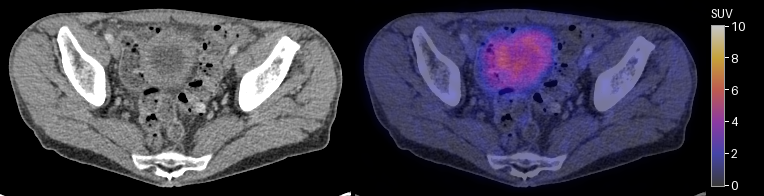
[18F]FDG PET/CT, axial slice; CT on the left, PET fused with CT on the right.
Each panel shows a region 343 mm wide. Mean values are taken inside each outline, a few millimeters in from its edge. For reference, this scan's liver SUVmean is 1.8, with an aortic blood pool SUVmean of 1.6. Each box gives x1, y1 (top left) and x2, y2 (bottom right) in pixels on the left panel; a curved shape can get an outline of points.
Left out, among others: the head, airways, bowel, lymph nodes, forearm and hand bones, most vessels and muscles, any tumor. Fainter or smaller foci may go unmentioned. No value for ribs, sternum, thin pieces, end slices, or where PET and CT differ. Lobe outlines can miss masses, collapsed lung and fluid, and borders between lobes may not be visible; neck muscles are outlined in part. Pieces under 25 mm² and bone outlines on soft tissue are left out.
Pelvic level.
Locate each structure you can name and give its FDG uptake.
| Structure | Location | Uptake |
|---|---|---|
| left external iliac artery | x1=229 y1=44 x2=237 y2=54 | - |
| right external iliac artery | x1=104 y1=32 x2=112 y2=42 | - |
| left external iliac vein | x1=222 y1=53 x2=232 y2=68 | - |
| right external iliac vein | x1=110 y1=41 x2=120 y2=57 | - |
| left gluteus maximus | x1=210 y1=118 x2=315 y2=169 | mean SUV 0.7 |
| right gluteus maximus | outline 32,104 111,138 128,152 132,165 121,165 94,149 56,139 33,117 | mean SUV 0.7 |
| left gluteus medius | x1=255 y1=55 x2=332 y2=120 | mean SUV 0.8 |
| right gluteus medius | x1=15 y1=46 x2=64 y2=112 and x1=76 y1=112 x2=89 y2=120 | mean SUV 0.8 |
| left gluteus minimus | outline 304,47 318,50 308,76 285,96 266,105 270,95 289,77 296,57 | mean SUV 0.9 |
| right gluteus minimus | outline 38,38 51,44 58,69 80,99 67,96 45,74 36,54 | mean SUV 0.8 |
| left iliopsoas muscle | outline 281,26 292,27 295,34 279,37 265,59 246,71 239,71 236,55 270,30 | mean SUV 0.9 |
| right iliopsoas muscle | outline 59,18 71,18 95,33 105,43 108,52 105,60 93,59 68,28 50,29 47,26 | mean SUV 0.9 |
| left iliac bone | x1=239 y1=37 x2=298 y2=109 | mean SUV 1.1 |
| right iliac bone | x1=58 y1=27 x2=105 y2=105 | mean SUV 0.9 |
| sacrum | x1=133 y1=152 x2=209 y2=179 | mean SUV 0.9 |
There is also increased uptake at x1=135 y1=35 x2=187 y2=79 (SUV up to 5.1 here).